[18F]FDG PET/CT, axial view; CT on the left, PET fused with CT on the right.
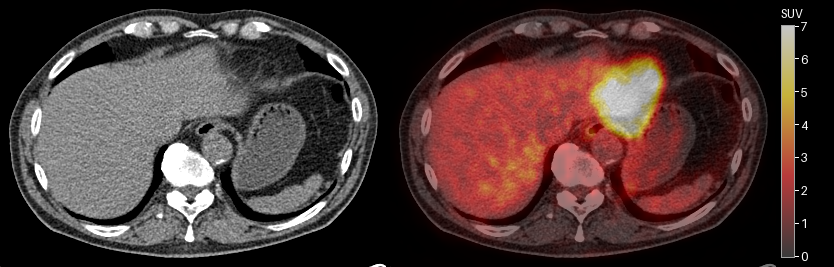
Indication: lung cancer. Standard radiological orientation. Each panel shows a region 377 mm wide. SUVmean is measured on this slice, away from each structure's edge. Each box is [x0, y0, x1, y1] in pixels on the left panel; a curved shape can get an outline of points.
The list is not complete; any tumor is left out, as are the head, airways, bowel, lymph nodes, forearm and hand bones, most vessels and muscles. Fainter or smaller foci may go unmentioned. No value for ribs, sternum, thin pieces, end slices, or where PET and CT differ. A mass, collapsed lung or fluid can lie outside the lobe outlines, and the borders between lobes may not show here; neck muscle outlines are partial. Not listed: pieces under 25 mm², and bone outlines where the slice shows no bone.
Level of the lung bases and upper abdomen.
Structures:
- Liver: [37, 46, 230, 217]; mean SUV 2.4
- Lower lobe of the left lung: outline 227,170 232,191 247,209 258,215 287,215 286,217 256,220 245,215 222,185 221,175
- Lower lobe of the right lung: outline 162,149 164,151 160,159 161,180 140,211 124,222 99,222 123,218 145,199 153,185 154,166
- Middle lobe of the right lung: outline 102,43 107,47 107,55 103,60 74,69 59,78 79,56
- Upper lobe of the left lung: outline 299,46 314,52 338,75 308,68
- Spleen: [247, 173, 323, 214]; mean SUV 1.7, below the liver
- Stomach with its contents: [233, 103, 306, 189]; mean SUV 1.5; in or next to it: peak above the display maximum of SUV 7
- Aorta: [201, 133, 230, 163]; mean SUV 1.7, below the liver
- IVC: [154, 124, 178, 142]; mean SUV 2.4, similar to the liver
- Left paraspinal muscles: [198, 210, 247, 240]; mean SUV 0.4
- Right paraspinal muscles: [133, 210, 184, 240]; mean SUV 0.4
- Sternum: [189, 30, 214, 36]
- Vertebrae (parts of three levels): [161, 144, 212, 185] and [196, 189, 212, 199] and [168, 190, 186, 199] and outline 167,196 187,204 205,200 212,202 199,211 190,222 183,212 168,203 and [185, 227, 192, 240]; mean SUV 0.8
- Right ribs: [50, 52, 73, 77] and [31, 109, 40, 132] and [34, 163, 46, 188] and [85, 224, 127, 235]
- Left ribs: [327, 53, 347, 74] and [353, 98, 361, 120] and [342, 149, 350, 172] and outline 321,201 326,202 307,219 286,228 268,228 294,221